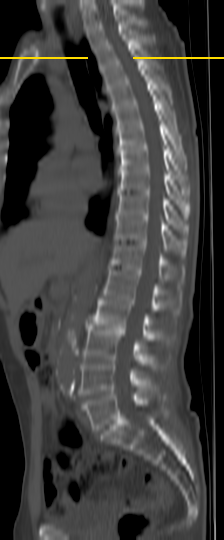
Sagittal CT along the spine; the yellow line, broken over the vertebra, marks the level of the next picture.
The slice is at T3.
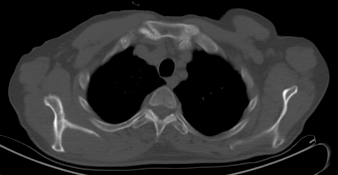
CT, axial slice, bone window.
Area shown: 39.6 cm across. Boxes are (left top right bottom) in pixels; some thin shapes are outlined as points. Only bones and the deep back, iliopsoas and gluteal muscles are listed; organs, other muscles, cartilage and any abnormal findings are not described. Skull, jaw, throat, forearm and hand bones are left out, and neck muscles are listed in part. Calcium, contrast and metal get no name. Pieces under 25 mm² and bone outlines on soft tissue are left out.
[{"structure": "T3 vertebra", "location": "(149 87 175 108) and (151 117 171 136)"}, {"structure": "part of T4", "location": "(132 110 154 127) and (166 114 186 134)"}, {"structure": "left 1st rib", "location": "(217 47 224 56)"}, {"structure": "left 2nd rib", "location": "(242 70 252 87)"}, {"structure": "left 3rd rib", "location": "(248 98 256 110)"}, {"structure": "left 4th rib", "location": "(176 106 197 133) and (224 120 246 137)"}, {"structure": "right 1st rib", "location": "(104 41 126 61)"}, {"structure": "right 2nd rib", "location": "(80 74 88 89)"}, {"structure": "right 3rd rib", "location": "(79 97 88 110)"}, {"structure": "right 4th rib", "location": "outline 143,108 145,111 139,119 117,130 107,131 93,122 94,119 107,124 119,124 130,120"}, {"structure": "sternum", "location": "(146 21 194 40)"}, {"structure": "left clavicle", "location": "(179 37 191 48)"}, {"structure": "right clavicle", "location": "(142 29 157 39)"}, {"structure": "left scapula", "location": "outline 292,85 297,90 289,99 287,110 278,127 283,137 282,142 273,146 272,135 267,133 253,141 233,146 236,141 255,135 273,124 282,110 282,91"}, {"structure": "right scapula", "location": "outline 49,94 60,98 71,121 97,135 68,128 61,137 63,151 55,150 52,147 54,114 43,101"}, {"structure": "left deep back muscles", "location": "(163 127 186 144)"}, {"structure": "right deep back muscles", "location": "(131 123 154 142)"}]